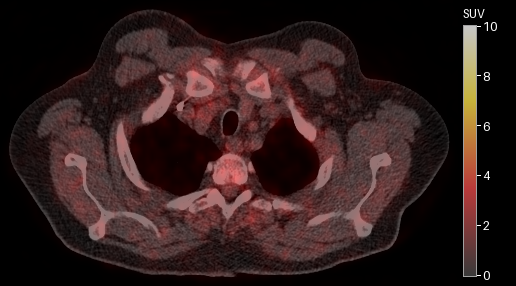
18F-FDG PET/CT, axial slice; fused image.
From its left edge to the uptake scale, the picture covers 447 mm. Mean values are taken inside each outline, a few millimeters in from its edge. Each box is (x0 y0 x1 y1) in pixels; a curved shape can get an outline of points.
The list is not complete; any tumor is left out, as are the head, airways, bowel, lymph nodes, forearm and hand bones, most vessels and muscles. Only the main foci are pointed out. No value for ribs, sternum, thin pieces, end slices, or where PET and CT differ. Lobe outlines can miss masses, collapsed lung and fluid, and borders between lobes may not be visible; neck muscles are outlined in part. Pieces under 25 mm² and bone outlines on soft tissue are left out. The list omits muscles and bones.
The slice passes through the thoracic inlet.
[{"structure": "left upper lobe", "location": "(252 120 318 193)", "uptake": "SUVmean about 0.5"}, {"structure": "right upper lobe", "location": "(132 114 219 193)", "uptake": "SUVmean about 0.6"}, {"structure": "left thyroid lobe", "location": "(238 99 251 120)", "uptake": "SUVmean about 1.5"}]